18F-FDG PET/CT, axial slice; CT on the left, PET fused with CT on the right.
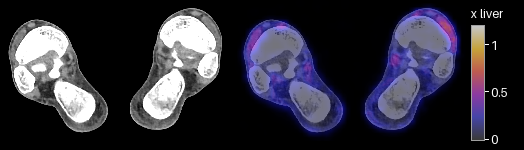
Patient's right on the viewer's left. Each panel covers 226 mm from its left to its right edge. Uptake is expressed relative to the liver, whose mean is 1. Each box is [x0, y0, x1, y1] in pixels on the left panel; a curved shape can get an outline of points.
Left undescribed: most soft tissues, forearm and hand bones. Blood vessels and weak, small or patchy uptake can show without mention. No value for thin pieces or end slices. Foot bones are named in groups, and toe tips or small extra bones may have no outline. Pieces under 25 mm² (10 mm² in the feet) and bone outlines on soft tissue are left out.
Ankle or foot level.
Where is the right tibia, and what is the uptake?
At [16, 26, 67, 65]; mean uptake 0.1 times the liver's.
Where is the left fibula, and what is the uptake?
At [197, 52, 217, 77]; mean uptake 0.1 times the liver's.
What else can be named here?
Right tarsal bones: [56, 81, 94, 122] and [28, 52, 62, 77]; mean uptake 0.1 times the liver's
Left tibia: [160, 15, 216, 62]; mean uptake 0.1 times the liver's
Right fibula: [14, 64, 36, 92]; mean uptake 0.1 times the liver's
Left tarsal bones: outline 177,44 193,50 196,57 200,57 196,62 194,57 193,63 177,69 184,80 184,89 173,111 164,119 158,119 146,111 143,103 152,87 177,68 171,56 171,49; mean uptake 0.1 times the liver's